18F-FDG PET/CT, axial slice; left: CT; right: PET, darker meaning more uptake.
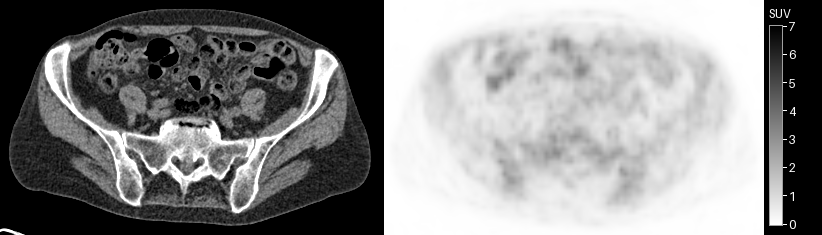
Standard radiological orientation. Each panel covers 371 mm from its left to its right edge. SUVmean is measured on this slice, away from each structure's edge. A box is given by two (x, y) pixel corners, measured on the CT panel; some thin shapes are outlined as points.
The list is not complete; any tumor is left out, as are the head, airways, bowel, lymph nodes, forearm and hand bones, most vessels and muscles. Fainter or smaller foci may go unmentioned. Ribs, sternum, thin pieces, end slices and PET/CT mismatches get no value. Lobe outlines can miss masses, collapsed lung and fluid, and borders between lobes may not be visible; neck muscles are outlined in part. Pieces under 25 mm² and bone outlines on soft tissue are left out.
Pelvis.
Left iliac artery: (231, 107)-(241, 116). Right iliac artery: (152, 99)-(167, 107). Left iliac vein: (220, 114)-(233, 127). Right iliac vein at (148, 108)-(164, 119). Left deep back muscles (191, 185)-(222, 209): SUVmean 0.6. Right deep back muscles (148, 182)-(178, 206): SUVmean 0.5. Left gluteus maximus, (260, 160)-(310, 198), SUVmean 0.9. The right gluteus maximus is at outline (74, 154) (84, 157) (101, 170) (110, 179) (113, 192) (106, 192) (77, 169) (69, 159), SUVmean 0.9. The left gluteus medius is at outline (337, 88) (345, 100) (339, 132) (328, 143) (308, 147) (267, 176) (263, 175) (266, 160) (274, 148) (321, 116), SUVmean 1.0. The right gluteus medius is at outline (42, 87) (50, 91) (75, 122) (107, 148) (113, 159) (113, 172) (103, 169) (87, 153) (46, 127) (39, 110) (39, 90), SUVmean 0.9. Left iliacus outline (309, 79) (312, 80) (312, 87) (305, 109) (281, 129) (262, 133) (265, 125) (286, 108) (299, 103): SUVmean 1.2. Left psoas, (240, 90)-(264, 116), SUVmean 1.5. The right psoas is at (120, 85)-(145, 113), SUVmean 1.1. The right iliacus is at (83, 108)-(113, 126). Left ilium, outline (318, 49) (331, 53) (337, 61) (326, 84) (323, 102) (269, 149) (260, 169) (254, 198) (242, 211) (233, 212) (229, 201) (230, 187) (236, 170) (249, 160) (256, 139) (282, 132) (306, 109) (312, 95), SUVmean 1.7. Right ilium, outline (64, 41) (70, 44) (65, 63) (68, 94) (74, 105) (98, 126) (119, 133) (123, 152) (136, 164) (140, 175) (143, 192) (139, 206) (120, 197) (114, 156) (106, 142) (61, 102) (46, 77) (46, 55) (52, 47), SUVmean 1.7. The sacrum is at (121, 121)-(254, 194), SUVmean 2.0.